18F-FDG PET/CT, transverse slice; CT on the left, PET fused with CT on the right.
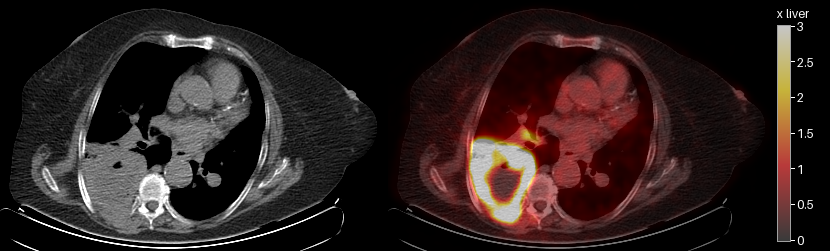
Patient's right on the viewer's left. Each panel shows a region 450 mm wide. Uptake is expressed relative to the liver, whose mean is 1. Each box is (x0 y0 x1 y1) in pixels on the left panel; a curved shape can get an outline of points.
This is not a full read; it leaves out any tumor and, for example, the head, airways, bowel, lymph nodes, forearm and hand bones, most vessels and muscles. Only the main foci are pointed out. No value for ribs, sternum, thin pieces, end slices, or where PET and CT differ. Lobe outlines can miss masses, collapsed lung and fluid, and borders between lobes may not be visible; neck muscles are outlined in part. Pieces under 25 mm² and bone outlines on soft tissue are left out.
The slice passes through the chest.
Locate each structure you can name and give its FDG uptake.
The lower lobe of the left lung is at (171 153 241 219), about 0.3 x liver. Lower lobe of the right lung at (144 139 170 167) and (110 137 126 141). Middle lobe of the right lung (88 45 204 136): about 0.4 x liver. The upper lobe of the left lung is at (209 68 264 188), about 0.3 x liver. Upper lobe of the right lung at (139 43 196 59). Heart muscle: (217 103 243 124). Left atrium (173 118 210 146): about 0.7 x liver. Right atrium at (168 78 181 103). Right ventricle (205 61 239 101): about 0.7 x liver. The aorta is at (164 160 192 187) and (182 79 209 105), about 0.7 x liver. The left paraspinal muscles are at (155 216 182 229), about 0.4 x liver. Right paraspinal muscles: (118 215 146 228). Left scapula at (260 160 286 186). Right scapula at (43 169 57 189). Sternum at (173 37 207 47). Vertebrae (parts of two levels) at (139 175 164 211) and (141 212 161 222). Right ribs: (89 83 102 115) and (79 132 84 156) and (78 174 92 211) and (129 198 138 213). Left ribs at (265 102 269 125) and (258 144 266 167) and (224 183 251 217) and (163 196 176 216).
An area of increased uptake lies in the chest, right of the midline, covering (80 136 149 224); peak above the display maximum of 3 x liver. A focus of increased uptake lies in the chest, near the midline, next to the middle lobe of the right lung, at (132 129 151 143); up to 2.4 x liver.